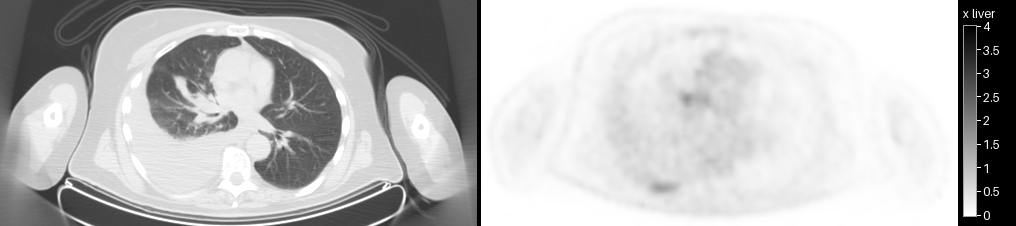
[18F]FDG PET/CT, axial slice (lung window); left: CT; right: PET, darker meaning more uptake.
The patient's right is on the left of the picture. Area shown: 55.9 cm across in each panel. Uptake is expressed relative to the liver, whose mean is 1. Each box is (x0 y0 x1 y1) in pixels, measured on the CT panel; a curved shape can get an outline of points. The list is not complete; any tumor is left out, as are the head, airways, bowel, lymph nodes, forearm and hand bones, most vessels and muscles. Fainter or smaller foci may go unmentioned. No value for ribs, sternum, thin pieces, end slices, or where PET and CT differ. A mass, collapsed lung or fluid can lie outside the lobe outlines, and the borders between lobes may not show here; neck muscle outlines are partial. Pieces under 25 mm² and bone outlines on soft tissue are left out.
Chest.
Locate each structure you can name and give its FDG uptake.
Structures:
Left lower lobe: (254 124 340 189); mean uptake 0.2 times the liver's
Right lower lobe: (221 113 235 127) and (199 126 203 130)
Right middle lobe: (146 76 163 119)
Left upper lobe: (244 35 342 127); mean uptake 0.2 times the liver's
Right upper lobe: (150 35 240 106); mean uptake 0.3 times the liver's
Left atrium: (231 93 254 112)
Aorta: (218 50 248 81) and (245 134 270 159); mean uptake 0.7 times the liver's
Pulmonary artery: (248 61 270 87); mean uptake 0.7 times the liver's
Left deep back muscles: (240 192 272 204); mean uptake 0.3 times the liver's
Right deep back muscles: (201 190 231 204); mean uptake 0.4 times the liver's
Left humerus: (412 114 428 137); mean uptake 0.2 times the liver's
Right humerus: (44 103 61 126); mean uptake 0.2 times the liver's
Sternum: (227 25 248 35)
Vertebra: (222 148 249 178) and (220 181 257 195); mean uptake 0.7 times the liver's
Right ribs: (156 43 174 57) and (131 73 141 87) and (123 98 129 113) and (124 125 130 141) and (132 156 147 179)
Left ribs: (314 60 330 75) and (337 91 345 104) and (342 117 348 135) and (333 146 342 164) and (295 177 323 196)
Focal uptake in the chest, right of the midline, at (202 95 210 102): peak uptake 1.7 times the liver's mean. A focus of increased uptake lies in the chest, right of the midline, at (175 186 186 189); peak uptake 1.5 times the liver's mean.